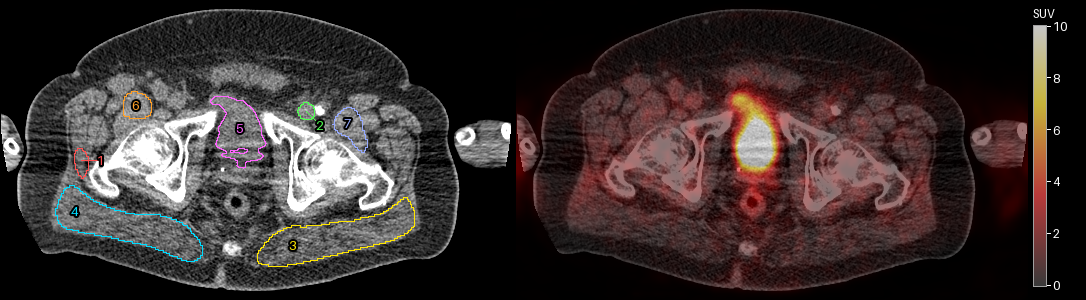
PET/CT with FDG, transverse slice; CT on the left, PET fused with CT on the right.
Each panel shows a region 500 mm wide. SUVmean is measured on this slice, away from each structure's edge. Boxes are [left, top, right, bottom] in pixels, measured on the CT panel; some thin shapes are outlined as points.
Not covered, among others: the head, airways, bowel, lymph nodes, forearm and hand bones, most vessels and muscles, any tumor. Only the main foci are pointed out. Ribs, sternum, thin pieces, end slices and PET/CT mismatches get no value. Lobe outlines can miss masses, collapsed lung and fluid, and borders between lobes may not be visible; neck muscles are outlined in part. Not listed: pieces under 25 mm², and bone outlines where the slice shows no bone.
Pelvis.
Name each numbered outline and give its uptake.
1: right gluteus medius
2: left femoral vein, SUVmean 1.3
3: left gluteus maximus, SUVmean 0.8
4: right gluteus maximus, SUVmean 0.7
5: urinary bladder, peak above SUV 10, the top of the scale
6: right iliopsoas, SUVmean 1.2
7: left iliopsoas, SUVmean 1.0
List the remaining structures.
Left femoral artery: [315, 105, 325, 113]
Right external iliac or femoral artery: [154, 84, 166, 99]
Right femoral vein: [167, 93, 183, 109]
Left acetabulum, superior pubic ramus and ischium: outline 264,111 318,135 312,144 298,153 297,167 321,184 324,191 303,210 294,211 288,205 291,152 287,145 276,143 263,128 260,115; SUVmean 1.1
Right acetabulum, superior pubic ramus and ischium: outline 213,110 216,112 214,126 203,136 195,136 188,145 185,193 181,202 175,203 146,180 147,175 172,165 180,152 177,140 164,125; SUVmean 1.2
Coccyx or lowest sacrum: [224, 243, 239, 255]
Left femur: [305, 138, 393, 208]; SUVmean 1.0
Right femur: [89, 125, 171, 196]; SUVmean 1.0